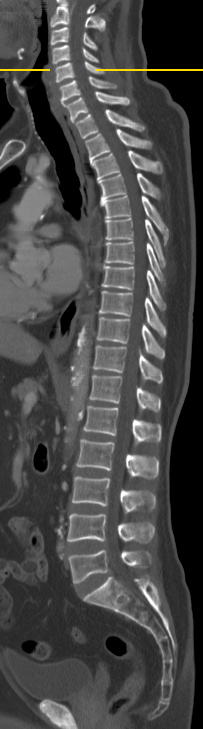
Sagittal CT along the spine; the yellow line, broken over the vertebra, marks the level of the next picture.
Level: C5.
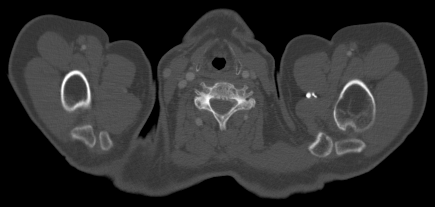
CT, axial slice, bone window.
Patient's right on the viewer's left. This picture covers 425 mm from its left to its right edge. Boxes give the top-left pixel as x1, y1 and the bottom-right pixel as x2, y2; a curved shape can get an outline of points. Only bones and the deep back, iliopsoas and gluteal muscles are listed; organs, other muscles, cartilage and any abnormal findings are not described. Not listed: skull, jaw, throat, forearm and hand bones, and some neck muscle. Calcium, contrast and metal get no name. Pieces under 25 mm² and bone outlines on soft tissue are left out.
Labeled structures:
C5: x1=195 y1=82 x2=255 y2=128
Left clavicle: x1=308 y1=133 x2=333 y2=155
Right clavicle: x1=98 y1=132 x2=111 y2=149
Left humerus: x1=333 y1=77 x2=375 y2=134
Right humerus: x1=60 y1=68 x2=90 y2=112
Left scapula: x1=333 y1=134 x2=364 y2=154
Right scapula: x1=71 y1=124 x2=96 y2=146